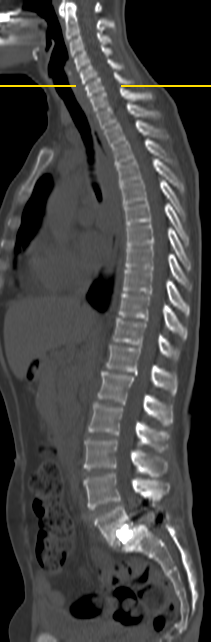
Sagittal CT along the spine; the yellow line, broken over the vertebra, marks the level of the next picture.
The line crosses the C6 vertebral body.
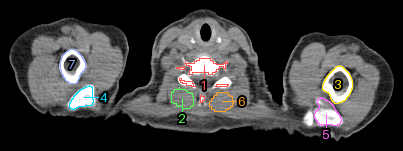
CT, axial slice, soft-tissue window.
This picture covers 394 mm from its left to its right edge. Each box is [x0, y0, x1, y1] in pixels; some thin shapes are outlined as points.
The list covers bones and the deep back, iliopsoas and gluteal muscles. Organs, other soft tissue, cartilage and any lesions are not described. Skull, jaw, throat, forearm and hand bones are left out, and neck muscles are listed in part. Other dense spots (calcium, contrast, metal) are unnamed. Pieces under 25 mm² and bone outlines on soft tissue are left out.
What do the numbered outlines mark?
1: C6
2: right paraspinal muscles (part)
3: left humerus
4: right scapula
5: left scapula
6: left paraspinal muscles (part)
7: right humerus
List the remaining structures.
Part of C7: [214, 78, 230, 85] and [180, 75, 190, 80]
Left clavicle: [304, 112, 313, 124]